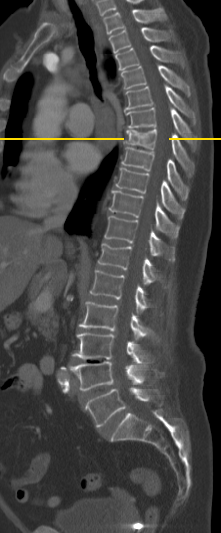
The yellow line on this side view shows where the following axial slice lies.
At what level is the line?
Level: T7.
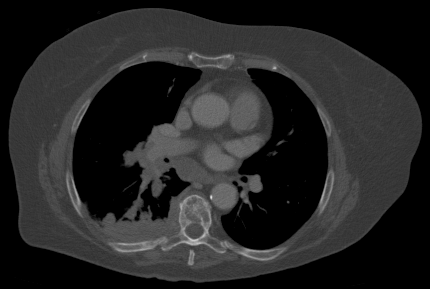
Transverse CT slice, bone window.
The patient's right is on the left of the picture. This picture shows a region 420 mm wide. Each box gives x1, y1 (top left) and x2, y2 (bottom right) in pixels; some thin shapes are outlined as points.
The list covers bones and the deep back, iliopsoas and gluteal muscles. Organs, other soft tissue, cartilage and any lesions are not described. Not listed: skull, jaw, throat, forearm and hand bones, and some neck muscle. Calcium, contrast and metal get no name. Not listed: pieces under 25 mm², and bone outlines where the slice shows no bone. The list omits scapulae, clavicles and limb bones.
Part of T6: x1=187 y1=251 x2=194 y2=264. T7 vertebra at x1=161 y1=194 x2=225 y2=252. The left 4th rib is at x1=272 y1=65 x2=284 y2=73. Left 5th rib: x1=317 y1=106 x2=330 y2=135. The left 6th rib is at x1=320 y1=168 x2=333 y2=212. Left 7th rib: outline 224,240 242,249 265,251 285,248 285,250 271,259 255,259 226,247 222,242. Right 4th rib at x1=121 y1=54 x2=145 y2=68. Right 5th rib at x1=72 y1=99 x2=89 y2=130. Right 6th rib: x1=66 y1=171 x2=80 y2=213. The right 7th rib is at outline 172,223 175,229 152,248 118,252 109,244 155,239 165,233. The sternum is at x1=193 y1=54 x2=225 y2=67. Left deep back muscles at x1=197 y1=248 x2=230 y2=264. The right deep back muscles are at x1=147 y1=246 x2=186 y2=261.